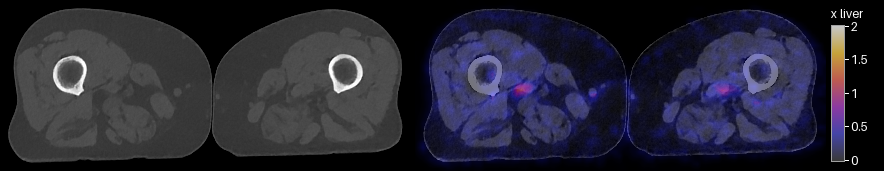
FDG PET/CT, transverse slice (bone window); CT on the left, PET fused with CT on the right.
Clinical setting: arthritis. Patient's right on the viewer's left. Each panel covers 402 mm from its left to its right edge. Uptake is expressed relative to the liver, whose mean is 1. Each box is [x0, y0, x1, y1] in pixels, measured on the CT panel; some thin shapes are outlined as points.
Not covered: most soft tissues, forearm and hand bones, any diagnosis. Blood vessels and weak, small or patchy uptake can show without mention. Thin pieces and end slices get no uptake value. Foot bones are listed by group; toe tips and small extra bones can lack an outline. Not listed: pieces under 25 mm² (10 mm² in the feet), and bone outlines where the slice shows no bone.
The slice passes through the thighs.
Outlined structures:
Left femur: [327, 52, 363, 92]; mean uptake 0.2 times the liver's
Right femur: [52, 55, 87, 95]; mean uptake 0.2 times the liver's